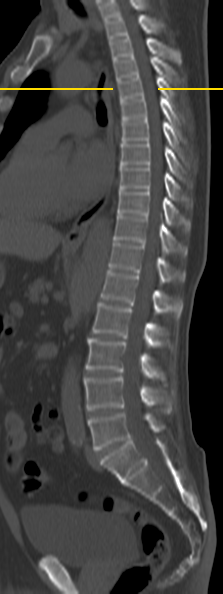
The yellow line on this side view shows where the following axial slice lies.
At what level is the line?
The line runs through the body of T5.
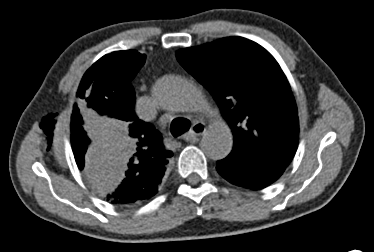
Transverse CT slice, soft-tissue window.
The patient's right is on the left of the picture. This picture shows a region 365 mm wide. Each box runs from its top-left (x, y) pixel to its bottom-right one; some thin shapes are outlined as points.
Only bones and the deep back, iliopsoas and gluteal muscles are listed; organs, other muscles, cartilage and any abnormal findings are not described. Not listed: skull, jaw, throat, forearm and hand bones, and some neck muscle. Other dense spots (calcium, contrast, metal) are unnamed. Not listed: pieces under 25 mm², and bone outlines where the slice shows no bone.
[{"structure": "T5 vertebra", "location": "(179, 146) to (207, 178) and (177, 183) to (218, 201)"}, {"structure": "left 3rd rib", "location": "outline (240, 34) (250, 34) (272, 46) (292, 76) (296, 89) (291, 85) (282, 66) (272, 53) (253, 39)"}, {"structure": "left 4th rib", "location": "(293, 143) to (302, 172)"}, {"structure": "left 5th rib", "location": "(262, 185) to (282, 198)"}, {"structure": "right 3rd rib", "location": "(92, 42) to (122, 62)"}, {"structure": "right 4th rib", "location": "(66, 142) to (85, 189)"}, {"structure": "right 5th rib", "location": "(94, 199) to (116, 215)"}, {"structure": "right 6th rib", "location": "(139, 195) to (165, 212)"}, {"structure": "sternum", "location": "(162, 32) to (190, 47)"}, {"structure": "left scapula", "location": "outline (329, 132) (333, 132) (335, 138) (320, 153) (319, 171) (299, 192) (290, 196) (282, 208) (275, 208) (289, 194) (299, 190) (315, 172) (319, 165) (317, 154) (320, 142)"}, {"structure": "right scapula", "location": "outline (36, 162) (45, 170) (57, 196) (79, 208) (89, 208) (103, 216) (106, 221) (58, 199) (52, 193) (47, 179) (33, 170) (32, 166)"}, {"structure": "left deep back muscles", "location": "(203, 194) to (233, 213)"}, {"structure": "right deep back muscles", "location": "(159, 197) to (193, 218)"}]